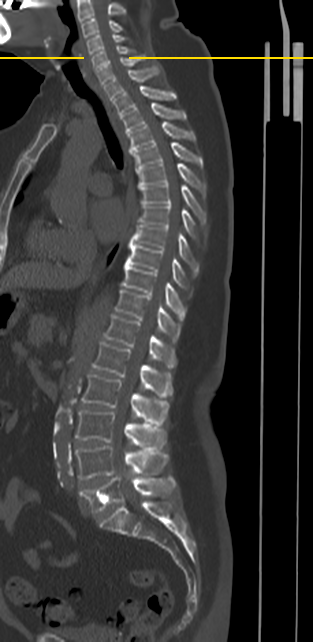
Sagittal CT along the spine; the yellow line, broken over the vertebra, marks the level of the next picture.
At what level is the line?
The line runs through the body of C5.
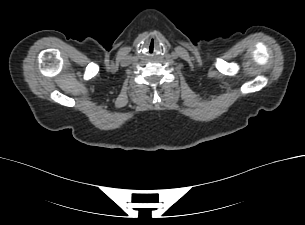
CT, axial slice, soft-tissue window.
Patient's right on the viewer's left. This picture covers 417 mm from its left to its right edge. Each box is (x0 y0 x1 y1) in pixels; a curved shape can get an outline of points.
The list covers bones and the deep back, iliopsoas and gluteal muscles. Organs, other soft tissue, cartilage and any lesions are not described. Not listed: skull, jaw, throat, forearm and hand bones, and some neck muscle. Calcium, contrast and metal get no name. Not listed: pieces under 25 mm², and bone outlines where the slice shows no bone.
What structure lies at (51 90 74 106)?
Right scapula.
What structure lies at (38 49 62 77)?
Right humerus.
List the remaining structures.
C5 vertebra: (135 63 173 82) and (135 79 147 83)
Left humerus: (252 42 268 67)
Left clavicle: (215 59 243 75)
Left deep back muscles (part): (162 86 176 104)
Part of C6: (153 91 160 102) and (152 84 156 88) and (137 76 142 79)
Left scapula: (241 68 266 93)
Right deep back muscles (part): (132 90 147 104)
Right clavicle: (79 62 98 79)